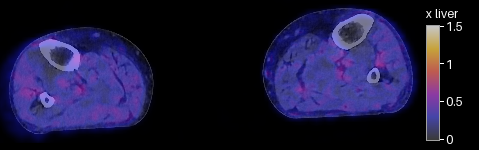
FDG PET/CT, axial slice; fused image.
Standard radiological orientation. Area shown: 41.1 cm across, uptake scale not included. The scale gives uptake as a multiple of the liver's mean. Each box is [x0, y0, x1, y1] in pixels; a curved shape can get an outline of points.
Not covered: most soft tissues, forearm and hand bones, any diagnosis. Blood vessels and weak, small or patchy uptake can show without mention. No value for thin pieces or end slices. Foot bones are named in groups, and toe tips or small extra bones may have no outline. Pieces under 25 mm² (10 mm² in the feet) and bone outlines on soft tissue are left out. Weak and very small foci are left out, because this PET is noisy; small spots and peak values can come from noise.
Lower legs.
Left fibula at [367, 68, 379, 82]. Right fibula: [39, 91, 54, 107]. Left tibia, [333, 13, 373, 49], mean uptake 0.1 times the liver's. Right tibia [39, 39, 80, 72]: mean uptake 0.2 times the liver's.